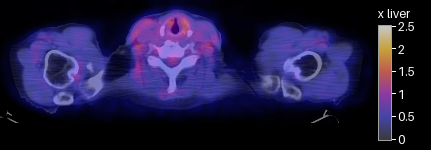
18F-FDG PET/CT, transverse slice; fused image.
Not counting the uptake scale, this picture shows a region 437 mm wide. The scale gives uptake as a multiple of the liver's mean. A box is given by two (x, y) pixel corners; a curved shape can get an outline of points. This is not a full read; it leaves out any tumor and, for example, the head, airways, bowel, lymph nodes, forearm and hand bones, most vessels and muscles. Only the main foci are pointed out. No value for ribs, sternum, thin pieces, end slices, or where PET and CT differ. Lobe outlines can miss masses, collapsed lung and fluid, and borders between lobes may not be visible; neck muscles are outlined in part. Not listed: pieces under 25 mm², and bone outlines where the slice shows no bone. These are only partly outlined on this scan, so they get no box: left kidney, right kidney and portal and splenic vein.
Lower neck.
| Structure | Location | Uptake |
|---|---|---|
| left deep back muscles (part) | (179, 77)-(196, 92) | mean uptake 0.5 times the liver's |
| right deep back muscles (part) | (145, 72)-(163, 90) | mean uptake 0.5 times the liver's |
| left clavicle | (265, 77)-(279, 84) | - |
| right clavicle | (81, 73)-(101, 94) | - |
| left humerus | (284, 51)-(321, 80) | mean uptake 0.3 times the liver's |
| right humerus | (44, 50)-(77, 89) | mean uptake 0.2 times the liver's |
| left scapula | (281, 76)-(299, 97) | - |
| right scapula | (54, 88)-(72, 103) | - |
| cervical vertebrae (parts of two levels) | (148, 41)-(194, 56) and outline (192, 55) (197, 56) (194, 63) (183, 67) (177, 73) (174, 90) (169, 92) (168, 74) (163, 68) (153, 66) (147, 60) (149, 56) (153, 56) (172, 69) (185, 57) | - |